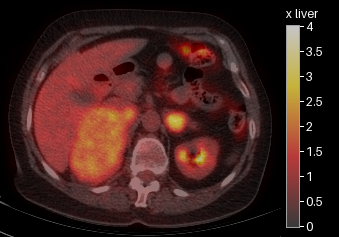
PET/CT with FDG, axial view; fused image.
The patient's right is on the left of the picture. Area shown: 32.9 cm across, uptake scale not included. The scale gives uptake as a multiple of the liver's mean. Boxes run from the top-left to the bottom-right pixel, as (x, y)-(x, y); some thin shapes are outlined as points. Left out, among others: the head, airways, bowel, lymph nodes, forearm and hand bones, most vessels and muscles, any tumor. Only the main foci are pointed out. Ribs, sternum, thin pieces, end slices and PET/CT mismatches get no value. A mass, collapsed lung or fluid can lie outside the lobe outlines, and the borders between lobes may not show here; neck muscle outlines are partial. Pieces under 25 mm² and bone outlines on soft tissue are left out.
Abdomen.
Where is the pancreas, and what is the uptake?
At (115, 75)-(143, 99) and (169, 112)-(196, 128); mean uptake 0.8 times the liver's outside the focus.
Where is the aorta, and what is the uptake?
At (142, 109)-(160, 130); mean uptake 0.8 times the liver's.
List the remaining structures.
Gallbladder: (75, 86)-(97, 102)
Liver: outline (125, 38) (142, 38) (147, 42) (128, 59) (112, 65) (105, 73) (94, 75) (91, 85) (74, 89) (80, 98) (96, 104) (73, 111) (75, 136) (69, 146) (69, 164) (63, 171) (53, 169) (44, 158) (34, 132) (35, 103) (44, 81) (71, 53) (83, 53) (99, 44) and (102, 102)-(114, 106); here 1.0 times the whole liver's mean
Left kidney: (174, 138)-(218, 179); mean uptake 1.3 times the liver's
Stomach: (106, 58)-(138, 79); mean uptake 0.5 times the liver's
Left ribs: (239, 83)-(249, 97) and (250, 120)-(254, 138) and (221, 172)-(234, 186) and (173, 189)-(188, 195)
Inferior vena cava: (114, 102)-(131, 123)
Right ribs: (38, 72)-(43, 80) and (27, 108)-(31, 129) and (42, 161)-(57, 178) and (91, 187)-(109, 192)
Left deep back muscles: (149, 191)-(205, 213); mean uptake 0.3 times the liver's
Spleen: (228, 156)-(234, 162)
Vertebrae (parts of two levels): (129, 138)-(167, 185) and (153, 181)-(158, 187) and (132, 182)-(156, 206); mean uptake 0.7 times the liver's
Right deep back muscles: (84, 187)-(134, 208); mean uptake 0.4 times the liver's
On PET there is increased uptake at (179, 151)-(186, 160) and (193, 150)-(205, 164), in or next to the left kidney (brightest of these: peak uptake 3.5 times the liver's mean).
There is a focus of increased uptake at the edge of the pancreas (peak uptake 3.2 times the liver's mean), at (167, 114)-(183, 128). A focus of increased uptake lies at the edge of the inferior vena cava, at (124, 111)-(131, 118); peak uptake 2.3 times the liver's mean.
There is increased uptake outside the named organs at (183, 47)-(188, 52) (peak uptake 2.3 times the liver's mean). Uptake is also increased at (98, 123)-(120, 163), (97, 110)-(118, 122), (82, 139)-(93, 146) and (81, 131)-(84, 137) (highest among them: peak uptake 2.6 times the liver's mean).